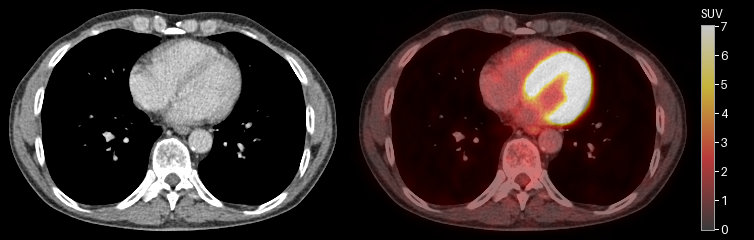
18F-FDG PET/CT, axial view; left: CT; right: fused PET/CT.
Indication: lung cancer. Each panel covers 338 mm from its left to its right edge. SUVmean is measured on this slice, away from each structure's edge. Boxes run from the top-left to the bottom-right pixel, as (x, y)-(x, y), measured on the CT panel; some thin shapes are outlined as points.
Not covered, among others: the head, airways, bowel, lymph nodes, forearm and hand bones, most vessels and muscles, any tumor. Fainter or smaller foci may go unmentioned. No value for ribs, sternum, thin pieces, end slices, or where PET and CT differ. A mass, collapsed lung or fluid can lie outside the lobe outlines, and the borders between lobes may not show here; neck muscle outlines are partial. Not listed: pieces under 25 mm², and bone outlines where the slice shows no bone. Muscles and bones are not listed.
Chest.
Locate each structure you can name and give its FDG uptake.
| Structure | Location | Uptake |
|---|---|---|
| lower lobe of the left lung | (199, 73)-(304, 204) | mean SUV 0.4 |
| lower lobe of the right lung | (42, 97)-(159, 204) | mean SUV 0.5 |
| middle lobe of the right lung | (45, 30)-(156, 99) | mean SUV 0.4 |
| upper lobe of the left lung | outline (225, 33) (241, 34) (261, 43) (281, 57) (292, 72) (277, 76) (240, 104) (245, 89) (242, 66) (224, 42) (211, 38) | mean SUV 0.3 |
| heart muscle | outline (220, 54) (239, 63) (244, 74) (244, 89) (232, 112) (216, 118) (214, 111) (228, 101) (236, 85) (236, 77) (229, 65) (217, 65) (201, 78) (188, 82) (181, 90) (179, 83) (194, 66) | above the display maximum of SUV 7 |
| left atrium | (165, 93)-(212, 124) | mean SUV 3.0 |
| right atrium | (127, 60)-(176, 110) | mean SUV 1.7 |
| left ventricle | (182, 65)-(235, 112) | above the display maximum of SUV 7 |
| right ventricle | (153, 39)-(221, 84) | mean SUV 2.4 |
| aorta | (188, 130)-(212, 153) | mean SUV 1.5 |